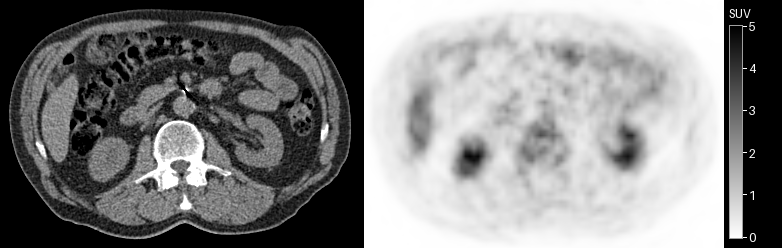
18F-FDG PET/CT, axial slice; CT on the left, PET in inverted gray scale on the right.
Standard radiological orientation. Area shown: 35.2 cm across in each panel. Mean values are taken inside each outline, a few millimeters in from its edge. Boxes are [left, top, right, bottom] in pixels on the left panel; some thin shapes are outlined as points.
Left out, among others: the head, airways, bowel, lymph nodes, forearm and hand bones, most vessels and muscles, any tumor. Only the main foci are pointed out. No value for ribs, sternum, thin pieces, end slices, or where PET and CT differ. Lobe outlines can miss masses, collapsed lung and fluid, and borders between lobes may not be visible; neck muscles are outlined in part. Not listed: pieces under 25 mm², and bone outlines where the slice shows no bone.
The slice passes through the abdomen.
The left kidney is at [235, 115, 283, 166], mean SUV 2.8. Right kidney, [89, 136, 129, 180], mean SUV 3.2. Liver, [41, 75, 79, 162], mean SUV 2.2. Pancreas, [137, 86, 165, 106], mean SUV 1.4. The aorta is at [172, 95, 194, 115], mean SUV 1.6. IVC at [141, 110, 152, 120]. Left paraspinal muscles [193, 176, 268, 220]: mean SUV 0.7. Right paraspinal muscles, [100, 184, 177, 220], mean SUV 0.7. Left psoas muscle, [206, 133, 229, 165], mean SUV 0.6. The right psoas muscle is at [137, 138, 152, 171], mean SUV 0.6. Vertebrae (parts of two levels), outline 170,121 185,121 196,127 203,143 202,162 229,174 209,169 205,172 206,183 200,185 195,173 187,169 190,161 175,158 169,163 169,168 176,172 169,173 166,188 158,189 154,177 135,182 157,169 155,139 161,127 and [187, 173, 197, 185] and [167, 175, 176, 188] and [181, 196, 189, 208], mean SUV 2.1. The right rib is at [36, 143, 45, 155]. Left rib at [321, 124, 328, 138].
On PET there is increased uptake at [257, 152, 268, 160], in or next to the left kidney (SUV up to 4.6 here). Increased uptake in or close to the right kidney lies at [100, 151, 116, 163]; SUV up to 4.9 here.